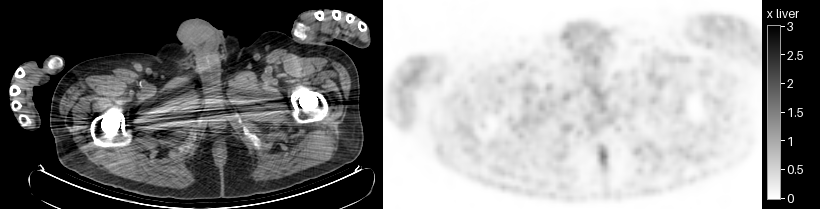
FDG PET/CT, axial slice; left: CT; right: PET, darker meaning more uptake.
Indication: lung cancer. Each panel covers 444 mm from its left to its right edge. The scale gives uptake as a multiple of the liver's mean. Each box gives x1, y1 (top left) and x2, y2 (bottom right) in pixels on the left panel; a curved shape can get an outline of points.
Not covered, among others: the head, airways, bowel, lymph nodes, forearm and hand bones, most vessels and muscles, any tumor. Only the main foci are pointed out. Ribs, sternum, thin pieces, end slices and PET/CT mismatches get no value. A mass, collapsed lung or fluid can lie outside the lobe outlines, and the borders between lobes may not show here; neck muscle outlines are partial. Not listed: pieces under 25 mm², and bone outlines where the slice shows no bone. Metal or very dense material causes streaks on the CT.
The slice passes through the pelvis.
Anatomy and uptake:
Left gluteus maximus: x1=254 y1=130 x2=333 y2=180; mean uptake 0.3 times the liver's
Right gluteus maximus: x1=94 y1=152 x2=191 y2=187; mean uptake 0.3 times the liver's
Left inferior pubic (ischiopubic) ramus and ischium: x1=243 y1=125 x2=259 y2=147
Left inferior pubic (ischiopubic) ramus: x1=235 y1=115 x2=241 y2=123
Left femur: x1=291 y1=88 x2=327 y2=123; mean uptake 0.2 times the liver's
Right femur: x1=89 y1=109 x2=130 y2=147; mean uptake 0.2 times the liver's